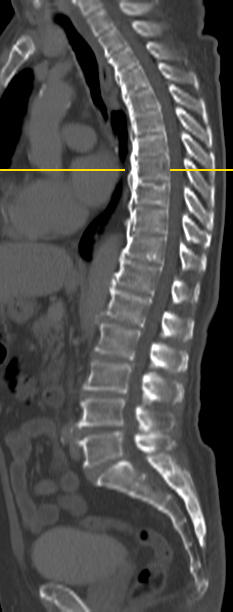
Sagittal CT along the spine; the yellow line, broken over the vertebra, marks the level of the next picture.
Level: T8.
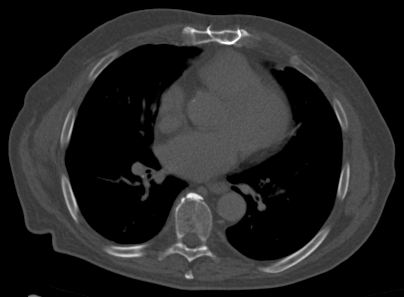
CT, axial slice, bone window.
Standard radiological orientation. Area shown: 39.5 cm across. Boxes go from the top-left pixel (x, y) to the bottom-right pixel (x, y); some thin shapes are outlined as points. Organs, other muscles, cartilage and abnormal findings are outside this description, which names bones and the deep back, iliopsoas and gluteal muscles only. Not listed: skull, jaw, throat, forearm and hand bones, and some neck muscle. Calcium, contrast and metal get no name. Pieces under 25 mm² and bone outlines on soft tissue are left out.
On this slice:
- Part of T7: (186, 271) to (192, 277)
- T8: (158, 192) to (218, 262)
- Left rib 5: (292, 57) to (317, 80)
- Left rib 6: (333, 100) to (346, 131)
- Left rib 7: (336, 164) to (348, 200)
- Left rib 8: outline (324, 229) (328, 229) (325, 237) (303, 259) (275, 273) (259, 270) (258, 267) (268, 267) (302, 249)
- Right rib 5: (89, 52) to (117, 80)
- Right rib 6: (61, 110) to (74, 146)
- Right rib 7: (62, 175) to (77, 222)
- Right rib 8: (106, 244) to (148, 256)
- Sternum: (191, 28) to (236, 44)
- Left paraspinal muscles: (195, 260) to (238, 279)
- Right paraspinal muscles: (142, 255) to (185, 274)